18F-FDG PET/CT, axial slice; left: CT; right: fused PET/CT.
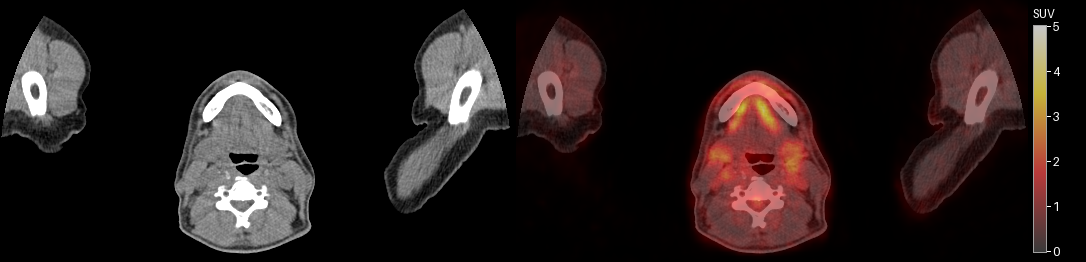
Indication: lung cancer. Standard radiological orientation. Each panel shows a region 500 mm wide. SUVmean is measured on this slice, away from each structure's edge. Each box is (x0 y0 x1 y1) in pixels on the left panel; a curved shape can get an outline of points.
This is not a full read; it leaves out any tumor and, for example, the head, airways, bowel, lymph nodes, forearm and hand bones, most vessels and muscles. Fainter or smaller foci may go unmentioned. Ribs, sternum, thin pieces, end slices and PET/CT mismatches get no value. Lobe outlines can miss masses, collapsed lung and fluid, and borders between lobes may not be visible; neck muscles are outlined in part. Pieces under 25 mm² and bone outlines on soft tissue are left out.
Level of the middle cervical spine.
Anatomy and uptake:
- Left humerus: (448 67 481 125); SUVmean 0.7
- Right humerus: (22 70 46 116); SUVmean 0.6
- Cervical vertebra: (215 182 267 227); SUVmean 1.3
There is a focus of increased uptake at the level of the middle of the neck, over 4 cm in front of the spine, near the midline (peak SUV 4.0 in this picture), at (243 102 254 120). Focal uptake at the level of the middle of the neck, over 4 cm in front of the spine, at (222 105 228 112): peak SUV 3.8 in this picture.